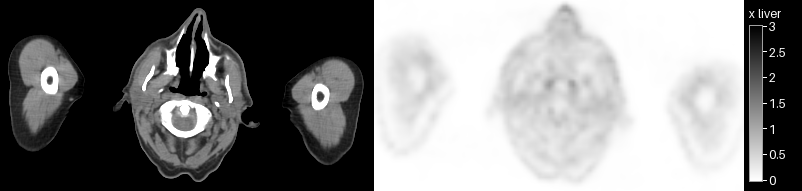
PET/CT with FDG, axial view; CT on the left, PET in inverted gray scale on the right.
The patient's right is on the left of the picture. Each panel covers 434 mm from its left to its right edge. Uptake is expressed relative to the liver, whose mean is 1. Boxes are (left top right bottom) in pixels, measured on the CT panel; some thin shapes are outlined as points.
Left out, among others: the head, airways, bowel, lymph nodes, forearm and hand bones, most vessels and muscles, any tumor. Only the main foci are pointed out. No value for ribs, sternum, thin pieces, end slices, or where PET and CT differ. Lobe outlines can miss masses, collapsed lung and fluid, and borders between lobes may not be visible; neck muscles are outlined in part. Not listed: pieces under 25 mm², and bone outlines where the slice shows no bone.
Level of the upper cervical spine.
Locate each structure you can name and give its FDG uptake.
[{"structure": "left humerus", "location": "(312 83 329 108)"}, {"structure": "right humerus", "location": "(41 66 57 93)"}, {"structure": "cervical vertebrae (parts of two levels)", "location": "outline 169,101 188,101 200,105 209,111 210,117 202,125 202,130 193,135 176,135 162,123 160,108 and (181 105 188 114)"}]